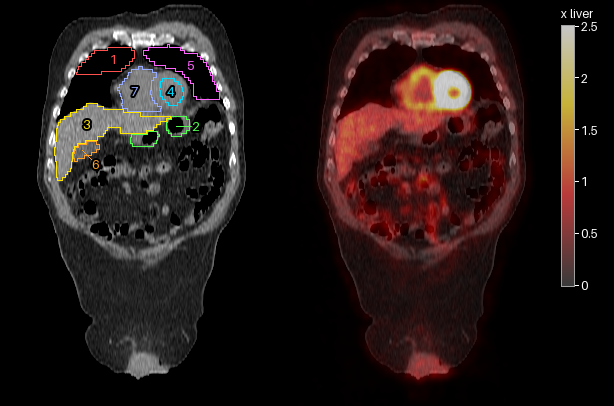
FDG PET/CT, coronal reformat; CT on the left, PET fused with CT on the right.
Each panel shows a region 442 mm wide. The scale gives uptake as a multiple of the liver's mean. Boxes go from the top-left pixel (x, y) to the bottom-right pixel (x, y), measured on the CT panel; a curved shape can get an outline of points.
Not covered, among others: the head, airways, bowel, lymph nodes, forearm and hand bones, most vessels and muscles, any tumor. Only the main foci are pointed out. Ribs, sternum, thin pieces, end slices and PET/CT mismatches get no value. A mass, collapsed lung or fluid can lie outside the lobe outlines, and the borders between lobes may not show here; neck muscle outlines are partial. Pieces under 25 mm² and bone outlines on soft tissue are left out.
The plane lies in the front part of the trunk.
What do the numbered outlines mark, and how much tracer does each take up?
1: right upper lobe, mean uptake 0.1 times the liver's
2: stomach, mean uptake 0.4 times the liver's
3: liver, mean uptake on this slice 0.9 times the whole liver's mean
4: left ventricle, mean uptake 2.5 times the liver's
5: left upper lobe, mean uptake 0.2 times the liver's
6: gallbladder, mean uptake 0.6 times the liver's
7: right ventricle, mean uptake 1.2 times the liver's
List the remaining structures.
Right middle lobe: (58, 72) to (118, 118); mean uptake 0.2 times the liver's
Myocardium: (151, 72) to (188, 108); peak over 2.5 x liver, where the scale ends
Sternum: (130, 34) to (153, 46)
Right ribs: (79, 53) to (87, 61) and (68, 69) to (74, 77) and (61, 87) to (66, 96) and (53, 109) to (59, 118) and (49, 131) to (54, 146)
Left ribs: (183, 47) to (192, 52) and (201, 53) to (208, 61) and (211, 66) to (215, 74) and (217, 84) to (221, 90) and (223, 100) to (229, 108) and (230, 122) to (233, 133) and (230, 153) to (234, 165)